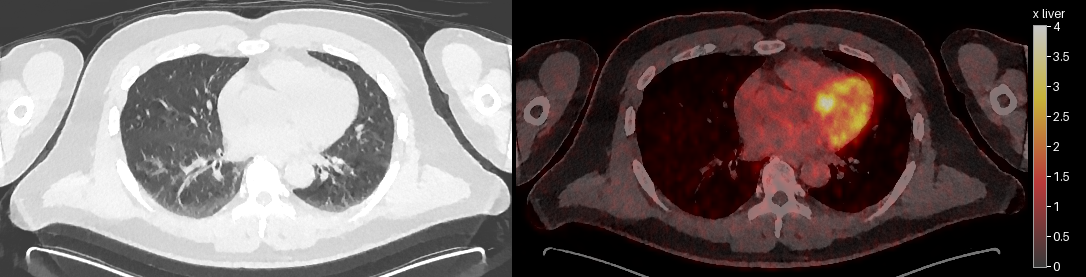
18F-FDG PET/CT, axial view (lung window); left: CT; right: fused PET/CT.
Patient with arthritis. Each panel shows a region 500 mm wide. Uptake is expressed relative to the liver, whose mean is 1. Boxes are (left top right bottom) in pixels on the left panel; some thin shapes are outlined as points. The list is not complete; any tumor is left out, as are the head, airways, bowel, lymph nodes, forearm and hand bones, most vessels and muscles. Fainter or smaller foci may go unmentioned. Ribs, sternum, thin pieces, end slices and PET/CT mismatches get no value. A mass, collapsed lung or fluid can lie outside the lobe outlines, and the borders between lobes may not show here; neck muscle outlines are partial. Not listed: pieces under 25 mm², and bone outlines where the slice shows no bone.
Thoracic level.
Structures:
Left lower lobe: (293 149 389 211); mean uptake 0.3 times the liver's
Right lower lobe: (124 134 251 219); mean uptake 0.4 times the liver's
Right middle lobe: (120 53 248 148); mean uptake 0.2 times the liver's
Left upper lobe: outline 310,51 323,51 352,60 377,80 389,100 395,123 389,162 333,150 332,146 358,118 361,94 350,73; mean uptake 0.3 times the liver's
Myocardium: (289 77 357 143); mean uptake 2.2 times the liver's
Left atrium: (232 121 303 156); mean uptake 0.9 times the liver's
Right atrium: (217 75 242 125); mean uptake 0.8 times the liver's
Left ventricle: (295 89 344 130) and (288 106 291 114); mean uptake 2.0 times the liver's
Right ventricle: (261 58 323 96); mean uptake 0.8 times the liver's
Aorta: (241 86 280 121) and (285 160 314 187); mean uptake 0.9 times the liver's
Left deep back muscles: (268 215 313 242); mean uptake 0.3 times the liver's
Right deep back muscles: (217 215 257 245); mean uptake 0.3 times the liver's
Left humerus: (474 83 501 115); mean uptake 0.2 times the liver's
Right humerus: (6 96 33 125); mean uptake 0.2 times the liver's
Sternum: (238 40 268 54)
Vertebrae (parts of two levels): (235 160 291 216) and (259 220 266 236); mean uptake 0.6 times the liver's
Right ribs: (155 46 183 60) and (121 67 137 90) and (109 107 119 136) and outline 120,161 136,181 143,202 148,204 149,208 154,209 154,213 126,187 118,171 and (240 186 245 196)
Left ribs: (324 46 357 60) and (378 75 394 99) and (397 115 407 140) and outline 395,163 397,171 385,193 370,210 348,220 359,214 371,202 381,181 and (280 185 290 197)